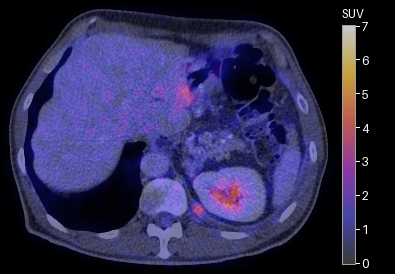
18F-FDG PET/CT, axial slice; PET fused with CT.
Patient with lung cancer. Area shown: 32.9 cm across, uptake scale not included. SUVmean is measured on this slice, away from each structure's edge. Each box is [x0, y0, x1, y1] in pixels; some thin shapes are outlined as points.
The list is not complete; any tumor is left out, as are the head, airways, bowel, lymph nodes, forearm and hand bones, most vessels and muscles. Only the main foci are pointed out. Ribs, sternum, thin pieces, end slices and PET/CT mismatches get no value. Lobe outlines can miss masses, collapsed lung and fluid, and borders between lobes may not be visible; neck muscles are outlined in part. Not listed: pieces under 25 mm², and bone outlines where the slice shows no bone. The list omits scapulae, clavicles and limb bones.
Level of the lung bases and upper abdomen.
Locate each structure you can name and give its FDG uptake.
Left adrenal gland: [182, 156, 202, 176]. Left kidney [193, 167, 266, 221]: SUVmean 1.7, above the liver. Liver [31, 33, 193, 190]: SUVmean 1.3. The right lower lobe is at outline 54,70 52,89 39,104 29,134 32,153 29,161 33,173 51,193 59,196 84,193 106,182 119,166 125,148 141,142 144,147 138,162 141,185 138,204 132,217 121,226 107,230 65,226 46,210 26,169 25,141 30,105 46,77 and [60, 50, 69, 63], SUVmean 0.2, well below the liver. Pancreas, [200, 130, 244, 158], SUVmean 1.1, below the liver. Spleen [273, 130, 299, 204]: SUVmean 1.3, similar to the liver. Stomach, [187, 62, 216, 100], SUVmean 1.2, similar to the liver. The aorta is at [140, 151, 169, 176], SUVmean 1.2, similar to the liver. Inferior vena cava, [119, 125, 142, 140], SUVmean 1.4, similar to the liver. Portal and splenic vein at [193, 147, 202, 152]. Left deep back muscles [171, 228, 232, 255]: SUVmean 0.6. Right deep back muscles [111, 228, 158, 253]: SUVmean 0.5. Vertebrae (parts of two levels): [145, 179, 187, 215] and [174, 222, 180, 237] and [148, 224, 153, 232] and [149, 227, 177, 257]. Right ribs: [23, 93, 32, 107] and [19, 148, 24, 172] and [46, 213, 64, 230] and [97, 230, 118, 237]. Left ribs: [297, 93, 307, 110] and [310, 142, 315, 160] and [280, 202, 295, 220] and [222, 233, 247, 238].